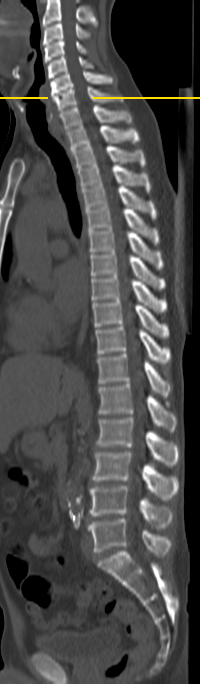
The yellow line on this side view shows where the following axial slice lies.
Level: C7.
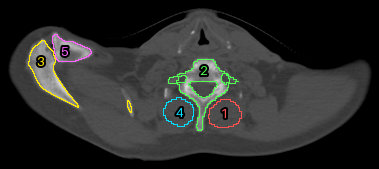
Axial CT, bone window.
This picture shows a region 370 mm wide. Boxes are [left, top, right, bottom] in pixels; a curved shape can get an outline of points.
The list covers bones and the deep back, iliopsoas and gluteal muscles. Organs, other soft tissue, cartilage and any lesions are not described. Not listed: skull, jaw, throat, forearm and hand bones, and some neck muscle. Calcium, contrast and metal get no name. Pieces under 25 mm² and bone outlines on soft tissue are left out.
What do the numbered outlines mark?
1: left deep back muscles (part)
2: C7 vertebra
3: right scapula
4: right deep back muscles (part)
5: right clavicle
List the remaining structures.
Part of T1: [165, 88, 170, 96]